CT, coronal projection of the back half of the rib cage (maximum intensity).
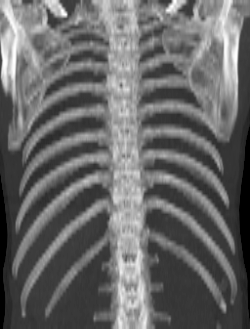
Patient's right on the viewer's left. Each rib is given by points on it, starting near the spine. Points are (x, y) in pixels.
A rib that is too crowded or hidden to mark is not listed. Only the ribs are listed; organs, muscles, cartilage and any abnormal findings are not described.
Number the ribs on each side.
Right 1st rib: (87, 11)
Right 2nd rib: (90, 21)
Left 2nd rib: (166, 7)
Right 3rd rib: (92, 31) (72, 32)
Left 3rd rib: (150, 26) (170, 24)
Right 4th rib: (94, 46) (74, 49)
Left 4th rib: (152, 42)
Right 5th rib: (94, 66) (73, 67)
Left 5th rib: (153, 63)
Right 6th rib: (93, 88) (73, 89) (52, 99)
Left 6th rib: (152, 85) (173, 80)
Right 7th rib: (93, 110) (73, 114) (52, 124)
Left 7th rib: (152, 107) (173, 105) (193, 112)
Right 8th rib: (94, 135) (73, 139) (53, 149)
Left 8th rib: (152, 130) (173, 130) (195, 140)
Right 9th rib: (96, 158) (75, 164) (55, 176)
Left 9th rib: (153, 155) (175, 156) (196, 169)
Right 10th rib: (97, 176) (76, 187) (56, 205)
Left 10th rib: (155, 176) (176, 182) (197, 197)
Right 11th rib: (97, 207) (77, 222) (57, 243)
Left 11th rib: (156, 201) (177, 212) (198, 231)
Right 12th rib: (99, 245) (79, 264) (60, 290)
Left 12th rib: (157, 237) (178, 251) (200, 270)